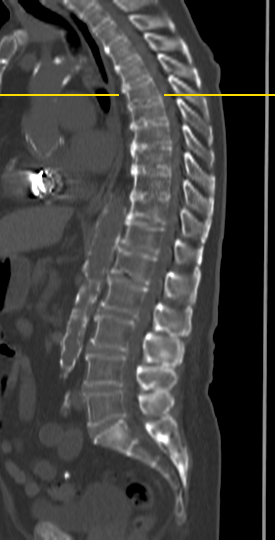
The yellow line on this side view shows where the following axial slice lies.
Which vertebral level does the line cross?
The line crosses the T6 vertebral body.
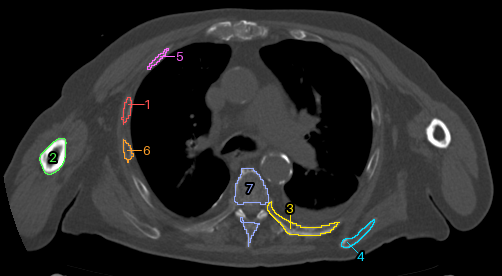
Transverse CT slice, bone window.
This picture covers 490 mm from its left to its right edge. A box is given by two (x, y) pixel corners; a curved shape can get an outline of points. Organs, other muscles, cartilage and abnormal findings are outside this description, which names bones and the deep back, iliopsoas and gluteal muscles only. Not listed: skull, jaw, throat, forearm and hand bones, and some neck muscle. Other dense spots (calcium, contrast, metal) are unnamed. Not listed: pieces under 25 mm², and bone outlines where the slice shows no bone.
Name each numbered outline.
1: right 4th rib
2: right humerus
3: left 7th rib
4: left scapula
5: right 3rd rib
6: right 5th rib
7: T6 vertebra
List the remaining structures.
Part of T7: (257, 210)-(267, 218) and (235, 210)-(245, 216) and (274, 225)-(280, 232)
Left 3rd rib: (291, 31)-(322, 41)
Left 4th rib: (351, 57)-(368, 78)
Left 5th rib: (371, 105)-(379, 125)
Left 6th rib: (366, 150)-(377, 178)
Right 6th rib: (134, 177)-(153, 207)
Right 7th rib: (184, 202)-(234, 231)
Sternum: (230, 20)-(260, 39)
Left humerus: (426, 118)-(450, 148)
Right scapula: (125, 212)-(159, 238)
Left deep back muscles: (255, 227)-(288, 246)
Right deep back muscles: (209, 223)-(245, 244)